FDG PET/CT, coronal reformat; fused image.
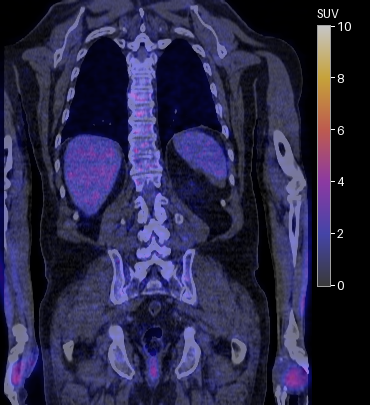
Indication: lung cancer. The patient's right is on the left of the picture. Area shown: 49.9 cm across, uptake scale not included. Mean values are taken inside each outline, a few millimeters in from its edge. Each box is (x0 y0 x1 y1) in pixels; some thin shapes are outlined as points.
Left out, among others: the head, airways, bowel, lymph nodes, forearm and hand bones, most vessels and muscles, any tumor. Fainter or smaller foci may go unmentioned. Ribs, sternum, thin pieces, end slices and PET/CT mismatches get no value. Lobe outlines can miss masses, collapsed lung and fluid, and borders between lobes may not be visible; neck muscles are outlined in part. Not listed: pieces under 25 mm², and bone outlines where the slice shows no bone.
The plane lies in the back part of the trunk.
Liver (63 135 121 215): SUVmean 2.4. Left lower lobe, (157 43 220 151), SUVmean 0.6, well below the liver. The right lower lobe is at (62 66 126 156), SUVmean 0.6, well below the liver. The left upper lobe is at (165 39 184 51). Right upper lobe, (77 39 125 81), SUVmean 0.5, well below the liver. Spleen, (172 131 226 186), SUVmean 1.9, below the liver. Left deep back muscles, (166 223 192 250) and (145 11 164 36), SUVmean 1.1. The right deep back muscles are at (116 225 142 260) and (119 11 140 36), SUVmean 0.9. Left gluteus maximus, (216 366 252 404) and outline 238,289 248,296 248,301 254,313 256,322 256,342 254,346 249,340 247,313 244,308 244,300, SUVmean 0.6. Right gluteus maximus, (53 358 84 404) and (53 283 76 342), SUVmean 0.7. The left gluteus medius is at (193 253 246 336), SUVmean 0.7. Right gluteus medius (65 255 111 333): SUVmean 0.8. Right psoas at (124 186 130 201). Left hip bone (174 326 199 378): SUVmean 1.3. Left ilium (182 249 195 303): SUVmean 1.8. Right hip bone (108 324 133 380): SUVmean 1.2. Right ilium (108 249 125 303): SUVmean 1.7. The sacrum is at (122 268 145 299) and (161 266 182 299) and (143 279 164 293), SUVmean 1.5. Left femur, (232 337 245 363), SUVmean 0.5. The right femur is at (63 341 72 359). Left humerus, (274 129 304 194), SUVmean 0.8. Right humerus (4 135 11 188): SUVmean 1.0. The left scapula is at outline 191,6 196,6 200,20 205,24 209,24 213,33 217,37 219,44 224,47 225,53 223,57 219,57 218,55 216,39 211,30 199,20. Right scapula, outline 80,7 82,7 82,12 79,15 75,27 67,34 61,59 54,66 54,52 63,46 65,36 70,26 76,20, SUVmean 0.8. The vertebrae (parts of 16 levels) are at (140 9 142 16) and (141 24 144 31) and (122 28 125 31) and (133 34 150 42) and (127 43 138 50) and (145 43 156 50) and (131 58 152 72) and (131 75 151 89) and (131 90 153 104) and (130 105 154 119) and (129 122 156 136) and (129 139 158 153) and (129 154 161 171) and (132 172 160 188) and (155 193 167 222) and (135 197 145 209) and (160 208 165 222) and (138 210 142 222) and (143 212 146 222) and (174 214 182 222) and (121 219 125 222) and (143 219 164 243) and (165 229 168 239) and (136 231 142 239) and (141 236 166 256) and (136 249 140 256) and (168 249 170 252) and outline 154,253 154,256 157,259 160,259 161,261 168,261 170,262 170,265 168,267 162,267 159,263 153,261 146,267 140,267 139,262 149,261, SUVmean 2.1. Right ribs at outline 108,26 114,28 112,33 94,36 85,42 86,37 94,30 107,28 and (115 39 125 48) and (77 49 85 59) and (126 52 131 65) and (71 67 78 80) and (128 69 129 74) and (68 88 73 100) and (62 109 68 123) and (55 135 60 147) and (54 159 58 171) and (60 186 64 196) and (73 212 76 218). Left ribs: (174 28 193 36) and (157 39 170 48) and (192 45 203 55) and (152 54 156 63) and (204 64 210 76) and (210 84 215 95) and (216 105 221 117) and (222 126 227 138) and (228 150 232 160) and (230 176 234 185) and (221 201 224 205).
A focus of increased uptake lies in or next to an elbow, forearm or hand, at (288 373 295 381); peak SUV 4.4 in this picture. Focal uptake in or next to an elbow, forearm or hand, at (14 375 17 380): peak SUV 4.3 in this picture.